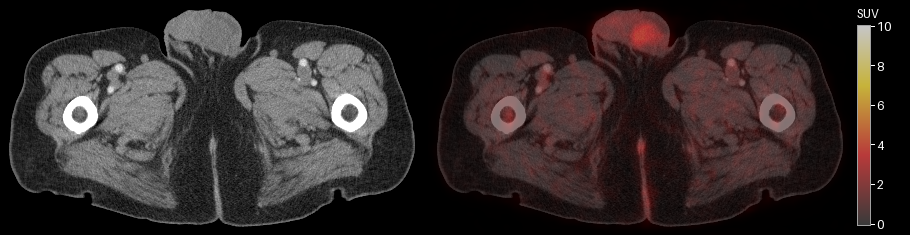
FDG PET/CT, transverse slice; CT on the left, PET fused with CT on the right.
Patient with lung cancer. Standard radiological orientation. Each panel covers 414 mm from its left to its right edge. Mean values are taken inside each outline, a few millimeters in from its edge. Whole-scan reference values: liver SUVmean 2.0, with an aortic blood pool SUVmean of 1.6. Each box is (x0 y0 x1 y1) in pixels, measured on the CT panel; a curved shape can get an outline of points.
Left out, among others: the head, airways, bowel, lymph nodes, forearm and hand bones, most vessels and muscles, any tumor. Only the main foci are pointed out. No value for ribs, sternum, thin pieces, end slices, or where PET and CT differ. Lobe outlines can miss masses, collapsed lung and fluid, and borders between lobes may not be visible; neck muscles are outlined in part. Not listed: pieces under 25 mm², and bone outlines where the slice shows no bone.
Upper thighs.
Left gluteus maximus (264 141 361 200): SUVmean 0.7. Right gluteus maximus, (62 143 169 202), SUVmean 0.6. Left femur, (331 93 366 131), SUVmean 1.0. Right femur, (63 96 97 133), SUVmean 1.1.